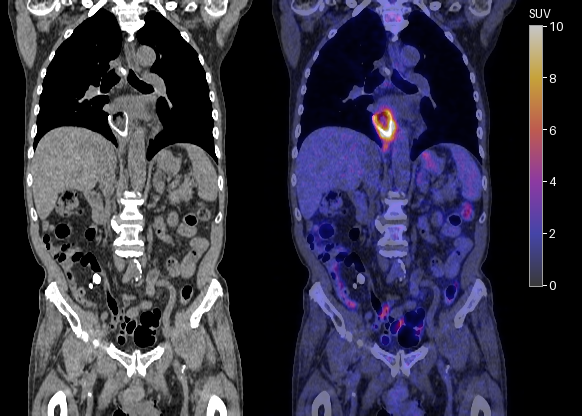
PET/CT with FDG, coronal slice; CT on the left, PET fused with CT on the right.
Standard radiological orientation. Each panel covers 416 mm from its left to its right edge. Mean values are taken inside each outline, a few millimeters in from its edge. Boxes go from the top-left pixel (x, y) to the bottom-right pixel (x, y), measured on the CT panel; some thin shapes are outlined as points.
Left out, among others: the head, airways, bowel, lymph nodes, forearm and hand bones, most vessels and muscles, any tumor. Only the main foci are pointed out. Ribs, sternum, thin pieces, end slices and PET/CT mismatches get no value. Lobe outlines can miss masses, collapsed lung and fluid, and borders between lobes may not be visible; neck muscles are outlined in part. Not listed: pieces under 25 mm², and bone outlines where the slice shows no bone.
The plane lies in the middle of the trunk.
[{"structure": "left adrenal gland", "location": "(153, 169) to (164, 192)", "uptake": "SUVmean 2.5, above the liver"}, {"structure": "liver", "location": "(32, 126) to (110, 218)", "uptake": "SUVmean 1.9"}, {"structure": "left lower lobe", "location": "(147, 82) to (216, 160)", "uptake": "SUVmean 0.3, well below the liver"}, {"structure": "right lower lobe", "location": "(33, 73) to (116, 147)", "uptake": "SUVmean 0.3, well below the liver"}, {"structure": "left upper lobe", "location": "(137, 11) to (205, 96) and (159, 99) to (166, 102)", "uptake": "SUVmean 0.3, well below the liver"}, {"structure": "right upper lobe", "location": "(46, 9) to (120, 81)", "uptake": "SUVmean 0.4, well below the liver"}, {"structure": "pancreas", "location": "(167, 180) to (192, 201)", "uptake": "SUVmean 1.4, below the liver"}, {"structure": "spleen", "location": "(177, 142) to (216, 200)", "uptake": "SUVmean 2.3, above the liver"}, {"structure": "stomach", "location": "(156, 150) to (178, 171)", "uptake": "SUVmean 3.0; within 1 cm of its outline or inside it: peak SUV 4.7 in this picture"}, {"structure": "left atrium", "location": "(112, 97) to (145, 117)", "uptake": "SUVmean 1.3, below the liver"}, {"structure": "aorta", "location": "(127, 126) to (145, 188) and (137, 47) to (155, 65) and (129, 262) to (138, 269)", "uptake": "SUVmean 1.6, below the liver"}, {"structure": "left iliac artery", "location": "(163, 290) to (174, 327)"}, {"structure": "left common iliac artery", "location": "(134, 270) to (140, 280)"}, {"structure": "right common iliac artery", "location": "(121, 272) to (133, 282)"}, {"structure": "right iliac artery", "location": "(101, 313) to (106, 319)"}, {"structure": "left external iliac or femoral vein", "location": "(163, 326) to (169, 338)"}, {"structure": "right external iliac or femoral vein", "location": "(102, 324) to (106, 336)"}, {"structure": "inferior vena cava", "location": "(98, 144) to (115, 216) and (114, 257) to (124, 267)", "uptake": "SUVmean 1.4, below the liver"}, {"structure": "pulmonary artery", "location": "(149, 79) to (166, 95)", "uptake": "SUVmean 1.4, below the liver"}, {"structure": "left gluteus minimus", "location": "(207, 315) to (211, 323) and (214, 300) to (217, 308)"}, {"structure": "right gluteus minimus", "location": "(51, 307) to (61, 329)"}, {"structure": "left iliopsoas", "location": "(172, 289) to (205, 370)", "uptake": "SUVmean 1.0"}, {"structure": "right iliopsoas", "location": "(67, 300) to (98, 334) and (65, 354) to (86, 378)", "uptake": "SUVmean 1.0"}, {"structure": "left ilium", "location": "outline (212, 279) (216, 279) (219, 283) (221, 293) (216, 296) (208, 310) (204, 310) (201, 313) (196, 327) (192, 327) (190, 319) (204, 299)", "uptake": "SUVmean 1.4"}, {"structure": "left pubic bone", "location": "(137, 345) to (164, 376)", "uptake": "SUVmean 1.9"}, {"structure": "right ilium", "location": "outline (51, 281) (55, 281) (61, 297) (77, 315) (80, 329) (82, 332) (86, 332) (87, 340) (74, 333) (67, 317) (60, 312) (57, 305) (46, 295) (45, 289)", "uptake": "SUVmean 1.4"}, {"structure": "right pubic bone", "location": "outline (92, 339) (97, 339) (103, 347) (108, 347) (111, 343) (121, 352) (130, 356) (133, 354) (134, 370) (130, 376) (128, 376) (124, 364) (120, 363) (115, 357) (111, 357) (101, 346) (94, 346)", "uptake": "SUVmean 1.6"}, {"structure": "left clavicle", "location": "(166, 2) to (175, 10)"}, {"structure": "right clavicle", "location": "(82, 0) to (91, 6)"}, {"structure": "left femur", "location": "(206, 395) to (225, 415)", "uptake": "SUVmean 0.6"}, {"structure": "right femur", "location": "(48, 390) to (66, 415)", "uptake": "SUVmean 0.6"}, {"structure": "left humerus", "location": "(205, 0) to (227, 16)", "uptake": "SUVmean 0.5"}, {"structure": "right humerus", "location": "(27, 0) to (58, 14)", "uptake": "SUVmean 0.8"}, {"structure": "left scapula", "location": "(186, 2) to (195, 10)"}, {"structure": "right scapula", "location": "(61, 0) to (70, 3)"}, {"structure": "vertebrae (parts of 7 levels)", "location": "(112, 0) to (148, 8) and (118, 11) to (139, 25) and (123, 26) to (139, 40) and (125, 191) to (134, 196) and (120, 199) to (142, 218) and (111, 221) to (142, 244) and (115, 251) to (141, 256)", "uptake": "SUVmean 2.3"}, {"structure": "right ribs", "location": "(88, 0) to (106, 16) and (112, 7) to (116, 12) and (64, 30) to (72, 38) and (49, 52) to (54, 59) and (41, 69) to (45, 78) and (37, 86) to (42, 95) and (34, 105) to (38, 115) and (31, 124) to (36, 136) and (27, 146) to (32, 156) and (27, 174) to (30, 185) and (31, 208) to (36, 218)"}, {"structure": "left ribs", "location": "(150, 0) to (164, 14) and (139, 7) to (145, 12) and (181, 32) to (188, 42) and (198, 56) to (202, 65) and (206, 73) to (210, 81) and (209, 92) to (213, 100) and (212, 111) to (216, 119) and (212, 127) to (217, 138) and (214, 144) to (219, 156) and (218, 176) to (221, 188) and (215, 212) to (220, 222)"}]
An area of increased uptake lies in the chest, near the midline, next to the right lower lobe and the left atrium, covering (107, 107) to (134, 151); peak above SUV 10, the top of the scale. There is a focus of increased uptake in the chest, near the midline (peak SUV 3.0 in this picture), at (120, 82) to (125, 85).
Further areas of uptake in the abdomen or pelvis: (116, 305) to (124, 318), (133, 322) to (138, 327), (201, 206) to (203, 214) and (85, 302) to (89, 306); highest among them: peak SUV 5.3 in this picture.